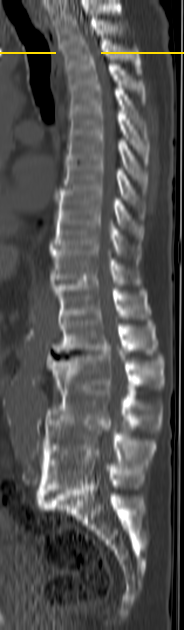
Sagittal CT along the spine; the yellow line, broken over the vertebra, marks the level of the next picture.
The slice is at T3.
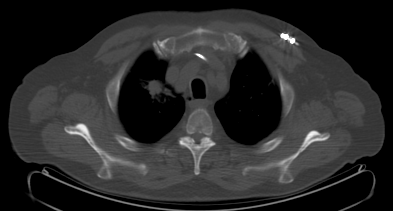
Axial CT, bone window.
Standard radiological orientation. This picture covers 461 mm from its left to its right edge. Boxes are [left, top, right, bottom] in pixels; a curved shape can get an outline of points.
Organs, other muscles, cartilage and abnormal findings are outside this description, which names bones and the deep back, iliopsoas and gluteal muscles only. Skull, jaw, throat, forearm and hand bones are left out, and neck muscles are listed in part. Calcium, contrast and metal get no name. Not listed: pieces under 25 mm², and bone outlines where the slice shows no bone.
T3 vertebra at [186, 109, 212, 135] and outline 205,138 214,144 201,155 198,162 199,172 196,174 194,157 186,146 180,144 180,141 191,139 199,145. Part of T4 at [181, 138, 189, 140]. Left 2nd rib at [279, 75, 293, 114]. Left 3rd rib at [258, 137, 281, 152]. Right 2nd rib: [106, 69, 123, 110]. Right 3rd rib: [114, 134, 137, 150]. Right 4th rib at [156, 148, 163, 152]. Sternum: [175, 27, 226, 51]. The left scapula is at outline 311,130 328,133 329,136 325,140 311,143 291,162 288,167 292,177 290,181 280,181 276,167 244,172 248,166 259,166 269,160 280,160 293,154. Right scapula at outline 77,123 87,126 95,143 104,151 139,160 145,166 145,172 131,166 115,164 109,177 100,177 98,173 103,162 99,155 81,136 65,131 66,126. Left deep back muscles at [202, 150, 228, 171]. The right deep back muscles are at [164, 149, 192, 172].